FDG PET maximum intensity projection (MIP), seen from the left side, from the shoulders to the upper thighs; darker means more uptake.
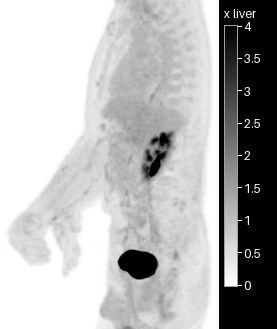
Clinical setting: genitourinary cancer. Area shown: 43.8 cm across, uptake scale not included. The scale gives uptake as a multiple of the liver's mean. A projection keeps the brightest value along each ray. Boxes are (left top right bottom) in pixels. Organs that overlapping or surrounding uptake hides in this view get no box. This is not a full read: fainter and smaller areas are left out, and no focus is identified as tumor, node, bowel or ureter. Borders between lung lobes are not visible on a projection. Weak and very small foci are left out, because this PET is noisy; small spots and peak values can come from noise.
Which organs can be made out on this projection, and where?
Organs that stand out:
- Liver: (96 94 184 167); projected value about 1.3 x the liver's mean
- Urinary bladder: (116 248 159 280); peak above 4 times the liver's mean, the top of the scale
- Kidney region: (130 127 177 189); peak above 4 times the liver's mean, the top of the scale